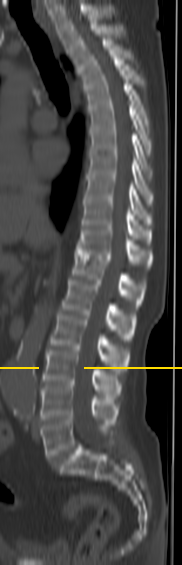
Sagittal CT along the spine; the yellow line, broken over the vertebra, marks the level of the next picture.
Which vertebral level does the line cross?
The slice is at L3.
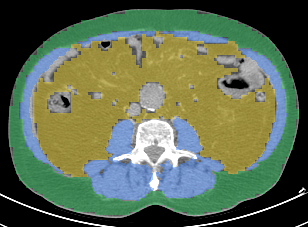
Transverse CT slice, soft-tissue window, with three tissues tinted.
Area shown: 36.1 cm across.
Tissue areas on this L3 slice:
Yellow: visceral fat, 268 cm²
Blue: skeletal muscle, 121 cm²
Green: subcutaneous fat, 186 cm²